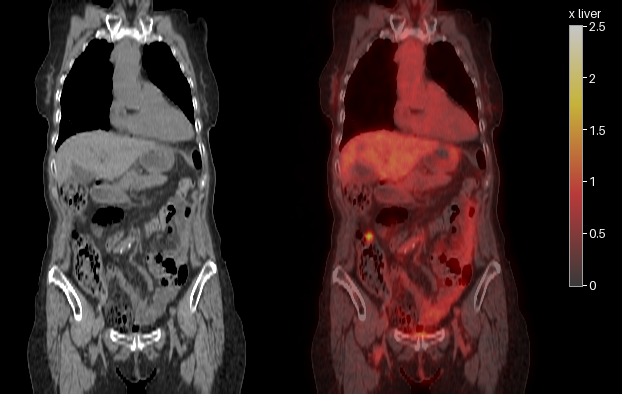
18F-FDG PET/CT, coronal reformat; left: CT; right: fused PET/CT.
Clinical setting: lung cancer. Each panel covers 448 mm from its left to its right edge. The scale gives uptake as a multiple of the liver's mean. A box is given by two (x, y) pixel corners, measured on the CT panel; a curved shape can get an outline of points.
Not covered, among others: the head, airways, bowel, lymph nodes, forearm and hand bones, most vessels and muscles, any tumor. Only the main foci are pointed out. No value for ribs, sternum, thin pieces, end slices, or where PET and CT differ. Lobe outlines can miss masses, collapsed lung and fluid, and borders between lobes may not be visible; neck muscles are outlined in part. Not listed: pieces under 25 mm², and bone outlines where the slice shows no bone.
The plane lies in the front part of the trunk.
Structures:
Gallbladder: (65, 166)-(94, 183); mean uptake 0.5 times the liver's
Liver: (56, 131)-(158, 187); here 1.0 times the whole liver's mean
Right lower lobe: (56, 134)-(64, 146)
Right middle lobe: (59, 94)-(111, 137); mean uptake 0.2 times the liver's
Left upper lobe: (143, 41)-(193, 121); mean uptake 0.2 times the liver's
Right upper lobe: (62, 41)-(112, 99); mean uptake 0.2 times the liver's
Pancreas: (115, 172)-(163, 190); mean uptake 0.7 times the liver's
Stomach: (139, 147)-(174, 171) and (96, 184)-(127, 202); mean uptake 0.6 times the liver's
Myocardium: (157, 109)-(193, 140)
Right atrium: (108, 100)-(129, 130); mean uptake 0.7 times the liver's
Left ventricle: (167, 116)-(188, 137); mean uptake 0.6 times the liver's
Right ventricle: (128, 94)-(171, 140); mean uptake 0.7 times the liver's
Aorta: (113, 50)-(142, 108); mean uptake 0.8 times the liver's
Left external iliac or femoral artery: (169, 306)-(175, 315)
Right common iliac artery: (114, 238)-(133, 252)
Right external iliac artery: (97, 297)-(104, 312)
Left external iliac or femoral vein: (168, 319)-(176, 340)
Right external iliac or femoral vein: (97, 313)-(103, 330)
Pulmonary artery: (142, 84)-(159, 93)
Left gluteus medius: (210, 281)-(219, 312)
Right gluteus medius: (47, 294)-(58, 324); mean uptake 0.3 times the liver's
Left gluteus minimus: (200, 285)-(210, 315); mean uptake 0.2 times the liver's
Right gluteus minimus: (56, 288)-(68, 321); mean uptake 0.3 times the liver's
Left iliopsoas: (177, 285)-(196, 337); mean uptake 0.3 times the liver's
Right iliopsoas: (74, 291)-(95, 346); mean uptake 0.3 times the liver's
Left ilium: outline (205, 263) (213, 263) (215, 271) (204, 281) (194, 312) (191, 312) (191, 294); mean uptake 0.2 times the liver's
Left pubic bone: (137, 328)-(160, 349)
Right ilium: outline (53, 266) (56, 266) (58, 271) (64, 275) (79, 300) (81, 310) (79, 321) (75, 318) (73, 306) (70, 305) (63, 288) (59, 287) (58, 284) (54, 284) (53, 280) (49, 280) (48, 272) (51, 271); mean uptake 0.3 times the liver's
Right pubic bone: (110, 331)-(135, 349)
Left clavicle: (140, 19)-(151, 37); mean uptake 0.3 times the liver's
Right clavicle: (106, 16)-(120, 33); mean uptake 0.3 times the liver's
Sternum: (112, 28)-(145, 43)
Right ribs: (83, 44)-(86, 49) and (70, 59)-(72, 68) and (61, 75)-(65, 83) and (56, 91)-(60, 99) and (56, 113)-(60, 121) and (52, 134)-(57, 143) and (51, 159)-(55, 174)
Left ribs: (172, 47)-(174, 55) and (180, 66)-(183, 71) and (188, 78)-(193, 87) and (193, 97)-(196, 108) and (196, 122)-(200, 130) and (199, 144)-(204, 155)